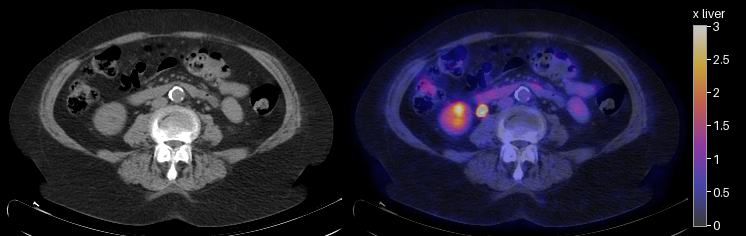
PET/CT with FDG, transverse slice; left: CT; right: fused PET/CT.
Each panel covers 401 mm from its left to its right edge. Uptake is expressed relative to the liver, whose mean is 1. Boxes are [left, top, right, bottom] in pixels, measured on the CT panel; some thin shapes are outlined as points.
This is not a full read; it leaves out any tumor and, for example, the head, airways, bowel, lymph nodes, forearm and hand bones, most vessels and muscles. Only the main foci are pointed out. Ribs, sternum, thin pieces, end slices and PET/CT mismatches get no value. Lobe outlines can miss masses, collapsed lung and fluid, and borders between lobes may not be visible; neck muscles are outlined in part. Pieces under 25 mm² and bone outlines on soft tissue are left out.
The slice passes through the abdomen.
| Structure | Location | Uptake |
|---|---|---|
| right kidney | [93, 102, 126, 134] | mean uptake 1.8 times the liver's |
| aorta | [169, 86, 185, 102] | - |
| inferior vena cava | [151, 97, 167, 107] | - |
| left deep back muscles | [179, 156, 223, 190] | mean uptake 0.3 times the liver's |
| right deep back muscles | [120, 156, 165, 189] | mean uptake 0.4 times the liver's |
| left psoas | [203, 116, 220, 145] | mean uptake 0.2 times the liver's |
| right psoas | [124, 115, 148, 145] | mean uptake 0.5 times the liver's |
| vertebrae (parts of two levels) | outline 155,123 160,131 169,135 196,134 188,144 191,156 189,163 180,148 185,142 180,139 164,140 162,142 170,149 165,148 160,159 154,160 155,147 158,144 153,134 and outline 165,149 168,150 171,158 179,150 185,157 185,160 179,159 173,164 176,173 173,179 168,177 171,161 160,160 | - |
On PET there is increased uptake at [106, 103, 117, 124], in or next to the right kidney (peak over 3 x liver, where the scale ends).
There is also increased uptake at [130, 104, 141, 116] (peak over 3 x liver, where the scale ends).